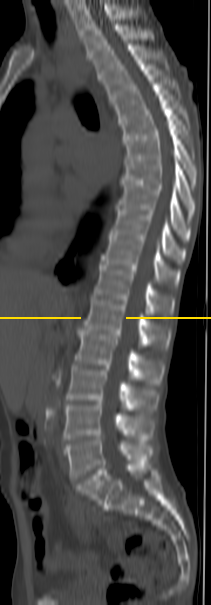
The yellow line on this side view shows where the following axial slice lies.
The line crosses the L1 vertebral body.
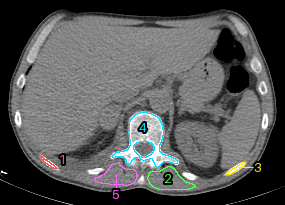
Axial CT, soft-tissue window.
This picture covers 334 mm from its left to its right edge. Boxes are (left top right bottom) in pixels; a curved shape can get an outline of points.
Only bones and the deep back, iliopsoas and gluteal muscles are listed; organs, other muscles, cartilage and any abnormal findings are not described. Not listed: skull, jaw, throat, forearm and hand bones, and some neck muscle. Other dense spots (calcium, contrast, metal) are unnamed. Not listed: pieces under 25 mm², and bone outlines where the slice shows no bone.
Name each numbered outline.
1: right 11th rib
2: left deep back muscles
3: left 11th rib
4: L1 vertebra
5: right deep back muscles
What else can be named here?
Left 9th rib: (259 82 266 93)
Left 10th rib: (262 114 267 128)
Left 12th rib: (183 173 196 179)
Right 9th rib: (17 76 24 87)
Right 10th rib: (15 111 20 125)
Right 12th rib: (88 168 102 173)